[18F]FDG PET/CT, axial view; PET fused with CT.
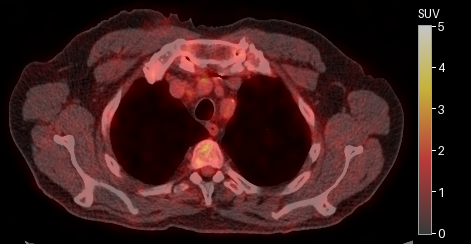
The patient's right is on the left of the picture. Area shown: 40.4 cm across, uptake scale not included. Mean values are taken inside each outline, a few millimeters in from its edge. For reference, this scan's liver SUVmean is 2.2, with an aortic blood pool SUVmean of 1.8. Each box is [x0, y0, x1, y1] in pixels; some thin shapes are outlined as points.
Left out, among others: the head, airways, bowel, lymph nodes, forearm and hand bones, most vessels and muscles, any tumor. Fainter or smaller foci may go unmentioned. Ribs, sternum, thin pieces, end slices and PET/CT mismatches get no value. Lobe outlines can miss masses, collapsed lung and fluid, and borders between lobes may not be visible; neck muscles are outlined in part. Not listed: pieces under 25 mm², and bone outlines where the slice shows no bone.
Chest.
Outlined structures:
Left upper lobe: [222, 78, 309, 185]; SUVmean 0.3, well below the liver
Right upper lobe: [111, 81, 206, 183]; SUVmean 0.3, well below the liver
Left deep back muscles: [213, 187, 241, 206]; SUVmean 0.6
Right deep back muscles: [172, 187, 201, 206]; SUVmean 0.9
Left clavicle: [229, 63, 243, 72]
Right clavicle: [179, 59, 194, 71]
Left scapula: outline 348,145 361,146 362,150 349,160 343,176 328,194 328,201 335,208 333,212 323,214 313,204 306,204 274,216 285,205 314,197 330,187 343,170 344,149; SUVmean 0.8
Right scapula: outline 56,135 72,136 75,158 84,172 121,191 136,211 132,212 121,197 102,185 93,188 88,205 76,202 74,198 82,190 83,181 69,151 54,140; SUVmean 0.8
Sternum: [180, 39, 243, 68]
Vertebrae (parts of two levels): [192, 139, 223, 168] and [213, 172, 223, 180] and [190, 173, 200, 180] and [190, 178, 212, 205] and [225, 181, 240, 194] and [175, 184, 186, 191]; SUVmean 2.2
Right ribs: [144, 45, 169, 83] and [102, 95, 120, 134] and [105, 155, 120, 175] and [144, 186, 169, 194]
Left ribs: [258, 61, 269, 74] and [299, 99, 314, 126] and [310, 144, 318, 161] and [227, 170, 250, 192] and [279, 172, 309, 194] and [252, 184, 258, 192]